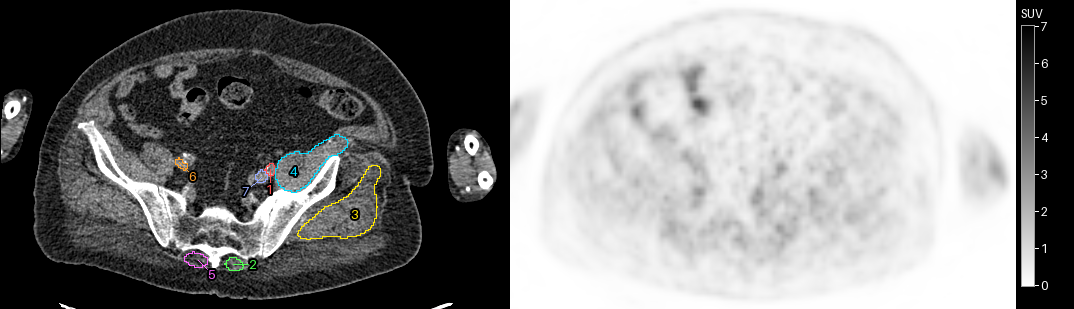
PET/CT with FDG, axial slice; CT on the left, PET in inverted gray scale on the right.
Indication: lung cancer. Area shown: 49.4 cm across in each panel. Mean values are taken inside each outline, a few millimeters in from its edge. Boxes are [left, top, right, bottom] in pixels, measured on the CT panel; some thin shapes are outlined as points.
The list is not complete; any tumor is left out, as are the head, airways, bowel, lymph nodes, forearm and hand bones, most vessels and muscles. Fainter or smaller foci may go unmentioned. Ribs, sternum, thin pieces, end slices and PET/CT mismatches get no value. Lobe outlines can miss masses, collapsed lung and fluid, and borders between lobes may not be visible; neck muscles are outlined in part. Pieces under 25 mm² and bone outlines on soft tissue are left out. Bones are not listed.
Pelvic level.
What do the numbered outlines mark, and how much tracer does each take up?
1: left iliac artery
2: left paraspinal muscles
3: left gluteus medius, mean SUV 1.2
4: left iliopsoas muscle, mean SUV 1.0
5: right paraspinal muscles, mean SUV 0.5
6: right iliac vein
7: left iliac vein
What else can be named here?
Right iliac artery: [181, 153, 194, 162]
Left gluteus maximus: [264, 239, 380, 276]; mean SUV 0.7
Right gluteus maximus: [66, 219, 168, 264]; mean SUV 0.6
Right gluteus medius: [60, 162, 143, 224]; mean SUV 1.0
Left gluteus minimus: outline 352,159 360,160 364,168 347,192 337,201 317,205 318,200 334,190 341,165; mean SUV 0.9
Right gluteus minimus: outline 77,139 86,143 94,161 120,188 98,181 87,170 75,145; mean SUV 0.8
Right iliopsoas muscle: [106, 134, 171, 182]; mean SUV 1.0
There is also increased uptake at [184, 101, 192, 107] (SUV up to 4.9 here), outside the named organs.